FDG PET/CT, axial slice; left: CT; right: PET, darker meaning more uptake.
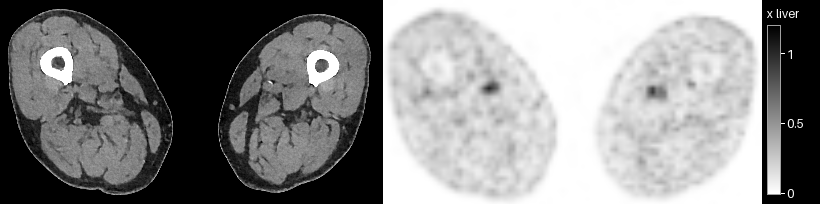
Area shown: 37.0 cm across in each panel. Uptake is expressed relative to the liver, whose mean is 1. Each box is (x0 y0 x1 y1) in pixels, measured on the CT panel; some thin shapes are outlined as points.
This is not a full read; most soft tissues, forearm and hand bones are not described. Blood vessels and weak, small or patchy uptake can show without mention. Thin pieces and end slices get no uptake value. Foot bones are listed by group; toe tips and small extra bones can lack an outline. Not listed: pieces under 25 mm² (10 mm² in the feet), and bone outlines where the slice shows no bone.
The slice passes through the thighs.
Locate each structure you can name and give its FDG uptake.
| Structure | Location | Uptake |
|---|---|---|
| left femur | (307 48 338 86) | about 0.1 x liver |
| right femur | (40 45 73 84) | about 0.1 x liver |